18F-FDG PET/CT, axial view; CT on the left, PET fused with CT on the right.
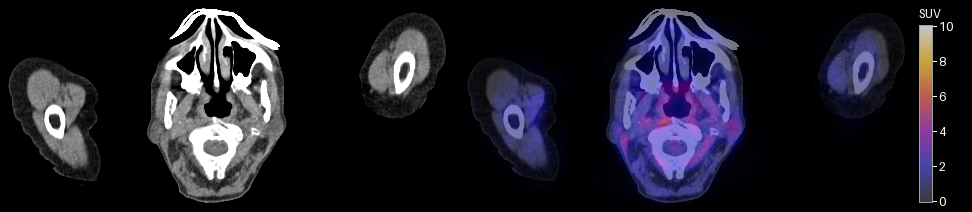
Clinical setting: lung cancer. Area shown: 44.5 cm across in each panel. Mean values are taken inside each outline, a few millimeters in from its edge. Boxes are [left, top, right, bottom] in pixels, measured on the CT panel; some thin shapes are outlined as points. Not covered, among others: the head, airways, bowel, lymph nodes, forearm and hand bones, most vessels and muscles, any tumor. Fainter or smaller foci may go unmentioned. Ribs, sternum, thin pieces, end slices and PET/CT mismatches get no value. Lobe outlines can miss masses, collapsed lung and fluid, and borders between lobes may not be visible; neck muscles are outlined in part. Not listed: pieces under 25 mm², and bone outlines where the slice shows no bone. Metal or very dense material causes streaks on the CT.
Level of the upper cervical spine.
Left humerus [394, 51, 414, 93]: SUVmean 1.1. The right humerus is at [45, 104, 64, 138], SUVmean 1.2. Cervical vertebrae (parts of two levels) [225, 123, 241, 139] and [190, 125, 236, 179] and [251, 128, 259, 134] and [190, 129, 200, 137]: SUVmean 2.3.
A focus of increased uptake lies at the level of the upper neck, right of the midline, next to the spine, at [196, 115, 212, 128]; peak SUV 5.7 in this picture. A focus of increased uptake lies at the level of the upper neck, near the midline, in front of the spine, at [201, 83, 239, 124]; peak SUV 4.1 in this picture. A focus of increased uptake lies at the level of the upper neck, far right of the midline, at [163, 136, 169, 146]; peak SUV 4.0 in this picture. A focus of increased uptake lies at the level of the upper neck, right of the midline, beside the spine, at [182, 118, 190, 126]; peak SUV 3.8 in this picture. Focal uptake at the level of the upper neck, left of the midline, beside the spine, at [244, 141, 250, 148]: peak SUV 3.7 in this picture. Focal uptake at the level of the upper neck, far left of the midline, at [272, 120, 277, 129]: peak SUV 3.5 in this picture. At the edge of a vertebra, degenerative change or muscle can take up FDG; infection, inflammation or a tumor can look the same.